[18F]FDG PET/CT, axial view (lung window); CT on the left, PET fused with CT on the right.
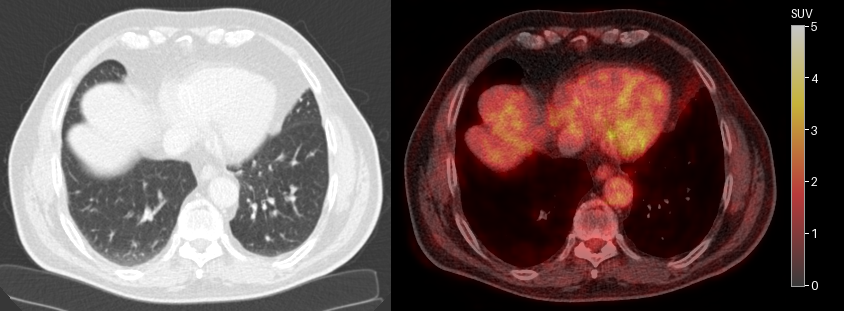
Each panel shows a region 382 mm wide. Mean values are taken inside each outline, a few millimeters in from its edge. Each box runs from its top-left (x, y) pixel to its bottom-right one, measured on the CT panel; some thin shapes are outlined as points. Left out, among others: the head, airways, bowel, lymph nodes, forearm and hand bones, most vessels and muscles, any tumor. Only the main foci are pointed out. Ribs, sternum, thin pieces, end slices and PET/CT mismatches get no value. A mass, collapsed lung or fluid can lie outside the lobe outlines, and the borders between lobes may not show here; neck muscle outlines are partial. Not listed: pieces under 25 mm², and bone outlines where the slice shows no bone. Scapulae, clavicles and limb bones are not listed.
Level of the lung bases and upper abdomen.
The liver is at (69, 86) to (152, 168), SUVmean about 2.0. Left lower lobe (228, 123) to (329, 257): SUVmean about 0.3. Right lower lobe (62, 138) to (196, 266): SUVmean about 0.4. The right middle lobe is at outline (106, 60) (118, 61) (124, 67) (124, 82) (99, 83) (89, 88) (79, 104) (84, 122) (74, 125) (62, 139) (63, 118) (74, 90) (89, 70), SUVmean about 0.3. Left upper lobe, (282, 89) to (321, 129), SUVmean about 0.4. Myocardium (211, 77) to (279, 156): SUVmean about 2.4. The right atrium is at (159, 95) to (201, 139), SUVmean about 2.0. Left ventricle (233, 87) to (270, 136): SUVmean about 2.2. Right ventricle (176, 64) to (258, 123): SUVmean about 1.9. Aorta (208, 177) to (238, 206): SUVmean about 2.1. The inferior vena cava is at (163, 130) to (190, 154). The left deep back muscles are at (206, 260) to (262, 282), SUVmean about 0.7. The right deep back muscles are at (148, 260) to (193, 285), SUVmean about 0.7. The vertebrae (parts of three levels) are at (179, 223) to (222, 239) and (180, 243) to (192, 249) and (206, 243) to (219, 249) and (180, 249) to (221, 266) and (197, 269) to (201, 277). Right ribs at (53, 84) to (68, 128) and (53, 157) to (61, 194) and outline (62, 217) (72, 224) (81, 240) (82, 246) (92, 259) (82, 253) (68, 236) (63, 228) and (163, 234) to (180, 260) and (117, 270) to (142, 279). Left ribs: (299, 61) to (319, 91) and (325, 120) to (335, 152) and (328, 175) to (336, 209) and (221, 234) to (245, 259) and outline (313, 240) (309, 251) (292, 265) (273, 266) (274, 263) (292, 257) (297, 250).